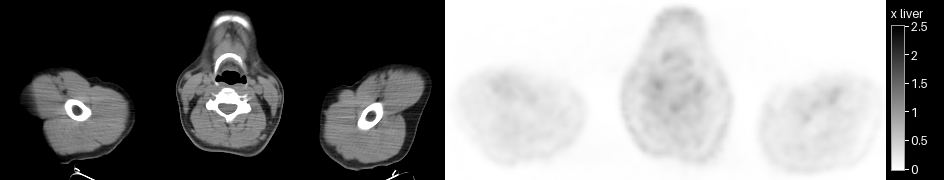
PET/CT with FDG, axial view; left: CT; right: PET, darker meaning more uptake.
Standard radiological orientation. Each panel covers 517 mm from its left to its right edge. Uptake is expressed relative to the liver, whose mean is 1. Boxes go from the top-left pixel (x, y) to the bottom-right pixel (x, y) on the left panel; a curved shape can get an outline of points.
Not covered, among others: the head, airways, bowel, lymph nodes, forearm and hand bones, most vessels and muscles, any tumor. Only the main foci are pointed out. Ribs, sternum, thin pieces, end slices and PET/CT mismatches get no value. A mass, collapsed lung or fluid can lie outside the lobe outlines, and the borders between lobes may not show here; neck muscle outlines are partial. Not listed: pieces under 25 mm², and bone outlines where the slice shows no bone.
Middle of the neck.
[{"structure": "left humerus", "location": "(358, 103) to (382, 128)", "uptake": "mean uptake 0.3 times the liver's"}, {"structure": "right humerus", "location": "(65, 99) to (89, 120)", "uptake": "mean uptake 0.2 times the liver's"}, {"structure": "cervical vertebrae (parts of two levels)", "location": "(222, 88) to (232, 91) and (206, 92) to (249, 122)"}]